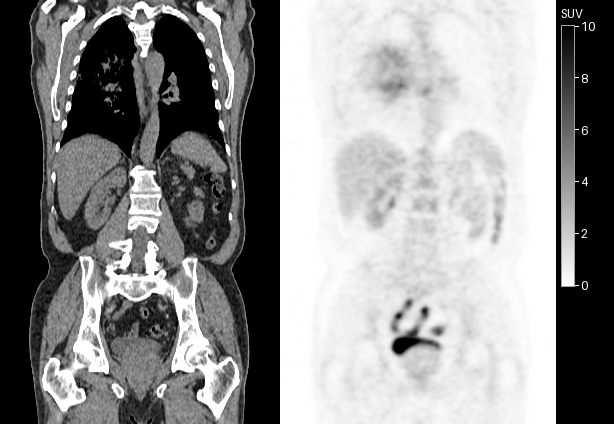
FDG PET/CT, coronal reformat; left: CT; right: PET, darker meaning more uptake.
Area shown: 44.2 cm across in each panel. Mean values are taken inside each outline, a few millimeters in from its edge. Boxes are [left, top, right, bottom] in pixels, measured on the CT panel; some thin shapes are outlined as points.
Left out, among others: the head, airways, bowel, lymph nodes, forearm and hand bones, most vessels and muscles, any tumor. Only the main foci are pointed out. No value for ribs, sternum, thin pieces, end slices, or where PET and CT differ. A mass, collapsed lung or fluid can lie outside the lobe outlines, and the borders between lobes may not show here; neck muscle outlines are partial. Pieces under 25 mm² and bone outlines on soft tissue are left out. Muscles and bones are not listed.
The plane lies in the back part of the trunk.
The right adrenal gland is at [120, 158, 124, 162]. Urinary bladder [111, 338, 160, 355]: peak above SUV 10, the top of the scale. Right kidney, [84, 167, 125, 230], SUVmean 2.6. Liver, [56, 135, 120, 219], SUVmean 2.0. The left lower lobe is at [153, 39, 224, 157] and [169, 94, 172, 97], SUVmean 0.5. The right lower lobe is at [60, 84, 138, 157], SUVmean 0.7. The left upper lobe is at [153, 15, 209, 78], SUVmean 0.4. Right upper lobe [77, 17, 135, 89] and [102, 71, 108, 80]: SUVmean 1.1. Pancreas at [181, 165, 193, 177]. The spleen is at [171, 131, 226, 172], SUVmean 1.6. Aorta [139, 53, 163, 164]: SUVmean 1.6. Pulmonary artery at [173, 86, 177, 89].
Increased uptake in or close to the urinary bladder lies at [111, 325, 159, 355]; peak above SUV 10, the top of the scale. On PET there is increased uptake at [109, 201, 113, 207], in or next to the right kidney (peak SUV 5.0 in this picture).
There is a focus of increased uptake in the right lung field, in or next to the right lower lobe (peak SUV 5.9 in this picture), at [97, 73, 128, 98]. There is a focus of increased uptake in the chest, near the midline, next to the aorta (peak SUV 4.2 in this picture), at [141, 86, 147, 95]. A focus of increased uptake lies in the right lung field, in or next to the right upper lobe, at [96, 47, 127, 70]; peak SUV 4.1 in this picture.
Further areas of uptake in the abdomen or pelvis: [111, 298, 132, 331], [151, 326, 162, 335] and [140, 306, 147, 318]; brightest of these: peak SUV 9.9 in this picture.